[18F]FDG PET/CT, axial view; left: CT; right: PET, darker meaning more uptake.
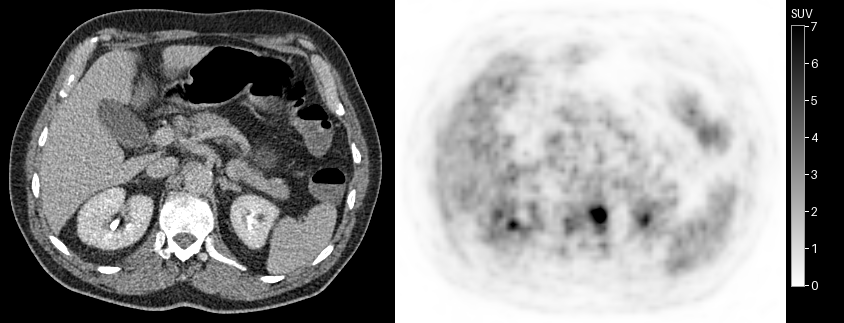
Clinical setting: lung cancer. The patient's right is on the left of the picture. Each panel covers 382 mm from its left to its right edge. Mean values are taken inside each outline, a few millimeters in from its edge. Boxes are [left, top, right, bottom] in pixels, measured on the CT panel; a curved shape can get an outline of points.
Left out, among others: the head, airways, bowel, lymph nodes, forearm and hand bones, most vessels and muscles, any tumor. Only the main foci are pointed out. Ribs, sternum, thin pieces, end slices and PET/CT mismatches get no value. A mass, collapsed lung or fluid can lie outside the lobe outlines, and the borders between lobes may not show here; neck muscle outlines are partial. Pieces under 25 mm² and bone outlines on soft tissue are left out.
Abdominal level.
Anatomy and uptake:
Left adrenal gland: [219, 177, 241, 191]
Gallbladder: [97, 100, 145, 146]; SUVmean 0.9, below the liver
Left kidney: [229, 195, 278, 248]; SUVmean 2.9, above the liver
Right kidney: [77, 187, 153, 250]; SUVmean 2.8, above the liver
Liver: [40, 50, 156, 233] and [162, 46, 210, 71]; SUVmean 2.2
Pancreas: [191, 112, 248, 151] and outline 234,160 247,161 266,180 272,178 285,184 289,196 282,199 271,196 239,179 231,162; SUVmean 1.8, below the liver
Spleen: [266, 203, 336, 273]; SUVmean 2.3, similar to the liver
Stomach: [163, 44, 292, 106] and [256, 150, 275, 166]; SUVmean 0.3, well below the liver
Aorta: [185, 166, 212, 193]; SUVmean 2.2, similar to the liver
Inferior vena cava: [146, 157, 178, 177]; SUVmean 1.8, below the liver
Portal and splenic vein: [153, 126, 173, 145] and [226, 161, 236, 179]; SUVmean 2.4, similar to the liver
Left deep back muscles: [189, 261, 258, 297]; SUVmean 0.6
Right deep back muscles: [112, 257, 176, 290]; SUVmean 0.6
Vertebra: [160, 202, 213, 261] and [200, 254, 206, 259]
Right ribs: [39, 127, 47, 145] and [32, 174, 38, 196] and [49, 237, 67, 253] and [99, 267, 118, 273]
Left ribs: [339, 104, 342, 113] and [353, 143, 359, 160] and [348, 190, 355, 206] and [314, 246, 332, 263] and [262, 275, 282, 282]
Increased uptake in or close to the left kidney lies at [243, 212, 255, 226]; peak SUV 6.5 in this picture. Increased uptake in or close to the right kidney lies at [99, 210, 107, 221] and [111, 218, 128, 230]; highest among them: peak above SUV 7, the top of the scale.
Focal uptake in the spine, at [192, 204, 212, 232]: peak above SUV 7, the top of the scale. A focus of increased uptake lies in the spine, at [170, 219, 178, 230]; peak SUV 4.7 in this picture.